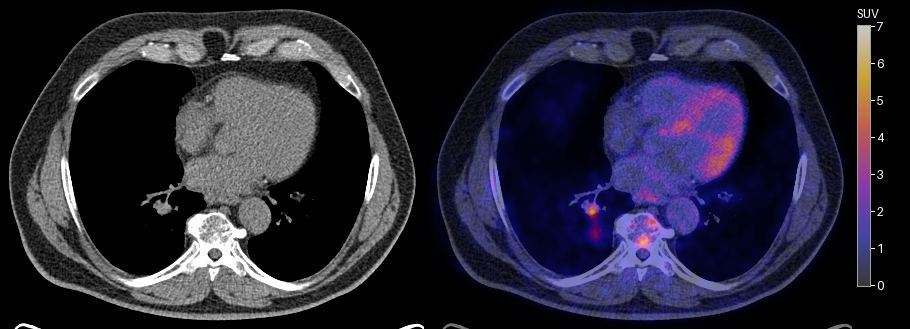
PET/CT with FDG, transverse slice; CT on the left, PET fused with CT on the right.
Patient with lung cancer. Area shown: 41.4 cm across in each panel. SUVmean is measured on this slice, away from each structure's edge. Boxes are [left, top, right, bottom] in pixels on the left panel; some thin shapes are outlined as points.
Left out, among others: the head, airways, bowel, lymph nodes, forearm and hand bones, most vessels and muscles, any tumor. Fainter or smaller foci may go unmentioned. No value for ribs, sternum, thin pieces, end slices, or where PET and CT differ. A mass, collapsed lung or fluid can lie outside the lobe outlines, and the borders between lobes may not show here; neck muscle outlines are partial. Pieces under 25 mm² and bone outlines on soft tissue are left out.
Thoracic level.
The left lower lobe is at [249, 142, 368, 280], SUVmean about 0.5. The right lower lobe is at [70, 137, 205, 273], SUVmean about 0.5. The right middle lobe is at [72, 62, 194, 161], SUVmean about 0.3. Left upper lobe [304, 62, 366, 169]: SUVmean about 0.2. Myocardium outline 287,90 303,91 313,97 319,123 313,146 303,163 289,175 272,178 266,170 288,162 300,147 311,119 309,105 300,98 284,99 256,130 237,129 237,125 248,119 267,99: SUVmean about 3.0. Left atrium, [187, 151, 265, 193], SUVmean about 1.2. Right atrium, [174, 99, 216, 152], SUVmean about 0.9. The left ventricle is at [234, 99, 310, 169], SUVmean about 1.9. Right ventricle, [209, 76, 288, 127], SUVmean about 1.5. Aorta [238, 197, 271, 233] and [214, 133, 229, 150]: SUVmean about 1.5. The left deep back muscles are at [217, 270, 265, 300], SUVmean about 0.9. Right deep back muscles [160, 270, 208, 296]: SUVmean about 1.0. Sternum at [222, 54, 237, 59]. The vertebrae (parts of two levels) are at [184, 213, 245, 273] and [209, 268, 217, 278], SUVmean about 1.9 outside the focus. Right ribs at [73, 76, 96, 101] and outline 63,159 68,167 72,196 76,204 76,219 80,230 70,212 64,192 63,168 61,167 and outline 194,242 198,250 179,272 142,286 126,283 154,276 169,267. Left ribs: [340, 76, 360, 99] and [364, 156, 377, 203] and outline 236,243 241,252 272,279 300,287 284,289 251,275 232,252.
A focus of increased uptake lies in the right lung field, in or next to the right lower lobe, at [160, 206, 169, 218]; peak SUV 5.7 in this picture. A focus of increased uptake lies in the spine, at [212, 239, 219, 245]; peak SUV 4.6 in this picture. A focus of increased uptake lies in the right lung field, in or next to the right lower lobe, at [164, 229, 169, 237]; peak SUV 3.5 in this picture.